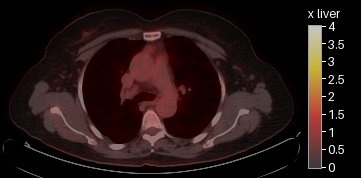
18F-FDG PET/CT, axial view; fused image.
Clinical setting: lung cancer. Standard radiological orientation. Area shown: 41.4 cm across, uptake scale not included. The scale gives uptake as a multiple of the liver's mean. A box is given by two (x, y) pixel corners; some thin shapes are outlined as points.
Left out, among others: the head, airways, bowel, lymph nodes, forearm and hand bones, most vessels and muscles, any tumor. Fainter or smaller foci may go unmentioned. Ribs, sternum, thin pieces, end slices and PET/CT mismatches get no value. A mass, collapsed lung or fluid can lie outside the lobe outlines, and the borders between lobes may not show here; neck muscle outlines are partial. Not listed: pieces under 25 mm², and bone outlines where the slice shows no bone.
Thoracic level.
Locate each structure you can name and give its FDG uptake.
The left lower lobe is at (164, 118)-(196, 137). Right lower lobe at (132, 124)-(139, 138). Left upper lobe, (166, 37)-(219, 133), mean uptake 0.3 times the liver's. The right upper lobe is at (82, 39)-(145, 143), mean uptake 0.3 times the liver's. The aorta is at (130, 54)-(152, 79) and (156, 96)-(177, 117), mean uptake 0.7 times the liver's. Pulmonary artery at (154, 61)-(173, 94). The left deep back muscles are at (155, 139)-(174, 150), mean uptake 0.3 times the liver's. Right deep back muscles at (132, 141)-(149, 152). Left scapula: outline (241, 109) (245, 109) (248, 112) (241, 114) (235, 124) (229, 130) (217, 136) (211, 145) (204, 146) (208, 140) (230, 128). The right scapula is at outline (53, 107) (57, 107) (59, 109) (69, 126) (93, 139) (95, 143) (90, 143) (84, 135) (70, 128) (58, 113) (51, 111). The sternum is at (143, 31)-(160, 40). The vertebra is at (142, 111)-(161, 129) and (143, 134)-(163, 144), mean uptake 0.7 times the liver's. The right ribs are at (78, 72)-(85, 110) and (90, 125)-(102, 138) and (110, 144)-(125, 149). The left ribs are at (219, 74)-(224, 100) and (212, 112)-(220, 125) and (162, 128)-(166, 134) and (191, 134)-(205, 142).